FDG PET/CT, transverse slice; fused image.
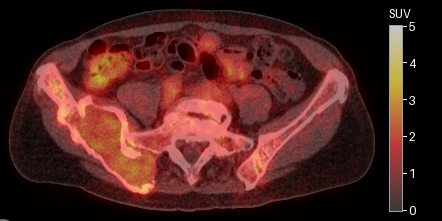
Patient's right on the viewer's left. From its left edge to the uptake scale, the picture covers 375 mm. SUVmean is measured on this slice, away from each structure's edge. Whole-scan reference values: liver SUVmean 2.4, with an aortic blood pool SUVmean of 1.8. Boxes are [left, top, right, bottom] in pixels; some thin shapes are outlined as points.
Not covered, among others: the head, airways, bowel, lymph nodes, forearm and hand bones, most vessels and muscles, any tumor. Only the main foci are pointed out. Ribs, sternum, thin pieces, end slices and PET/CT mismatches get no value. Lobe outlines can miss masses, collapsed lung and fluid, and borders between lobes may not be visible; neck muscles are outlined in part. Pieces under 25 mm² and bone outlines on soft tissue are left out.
The slice passes through the pelvis.
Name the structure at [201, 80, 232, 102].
Left iliac artery.
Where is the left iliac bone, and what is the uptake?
Outline 332,68 338,69 348,80 344,101 338,99 325,107 287,139 267,162 254,187 245,190 238,169 258,147 259,137 278,131 297,118 310,104; mean SUV 1.5.
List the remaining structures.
Right iliopsoas muscle: [88, 83, 158, 119] and [71, 88, 83, 96]; mean SUV 1.0
Sacrum: outline 172,112 226,123 228,132 252,138 254,144 249,150 213,154 190,184 184,169 172,161 167,150 155,153 135,147 127,139 130,132 158,128; mean SUV 1.8
Left iliac vein: [188, 88, 227, 102]
Right paraspinal muscles: [156, 165, 186, 191]; mean SUV 0.9
Left paraspinal muscles: [199, 166, 237, 193]; mean SUV 0.8
Left psoas muscle: [233, 85, 269, 121]; mean SUV 1.1
Right iliac bone: outline 48,62 54,63 64,85 76,100 87,97 95,105 109,106 123,114 127,145 140,152 140,158 154,175 154,185 146,193 125,187 100,159 76,141 70,128 59,121 58,103 38,85 36,69; mean SUV 2.2
Right iliac artery: [161, 75, 180, 93]
Left gluteus maximus: [270, 171, 289, 178]
Left iliacus muscle: outline 309,97 308,105 288,124 275,130 262,130 262,126; mean SUV 0.8
Right gluteus maximus: [81, 163, 101, 176]
Right gluteus medius: [39, 98, 74, 150]; mean SUV 0.8
Left gluteus medius: [272, 103, 340, 168]; mean SUV 0.7
Right iliac vein: [161, 92, 174, 108]
Vertebra: [179, 100, 224, 117]